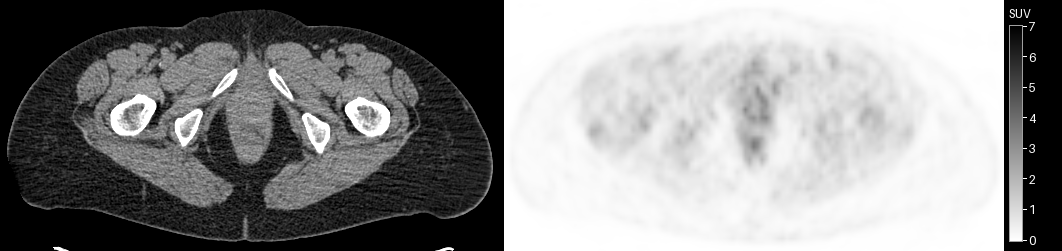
PET/CT with FDG, axial view; CT on the left, PET in inverted gray scale on the right.
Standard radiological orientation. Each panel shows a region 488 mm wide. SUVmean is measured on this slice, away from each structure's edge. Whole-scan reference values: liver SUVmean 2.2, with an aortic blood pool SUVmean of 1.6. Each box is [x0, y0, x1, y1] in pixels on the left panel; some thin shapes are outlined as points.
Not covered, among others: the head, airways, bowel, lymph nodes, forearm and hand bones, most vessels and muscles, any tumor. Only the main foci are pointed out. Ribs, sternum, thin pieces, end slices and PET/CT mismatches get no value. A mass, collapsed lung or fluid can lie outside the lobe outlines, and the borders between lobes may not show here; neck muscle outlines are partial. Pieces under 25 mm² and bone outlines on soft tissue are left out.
Pelvis.
| Structure | Location | Uptake |
|---|---|---|
| left gluteus maximus | [267, 143, 395, 208] | SUVmean 0.8 |
| right gluteus maximus | [101, 138, 228, 204] | SUVmean 0.7 |
| left iliopsoas | [344, 78, 362, 96] | - |
| right iliopsoas | [135, 75, 155, 93] | SUVmean 0.9 |
| left ischium | [302, 112, 329, 153] | SUVmean 1.4 |
| left inferior pubic (ischiopubic) ramus | outline 269,69 274,69 275,73 280,75 291,92 292,102 287,101 270,81 267,74 | - |
| right ischium | [175, 109, 201, 145] | SUVmean 1.4 |
| right inferior pubic (ischiopubic) ramus | [212, 69, 237, 96] | - |
| left femur | [345, 97, 390, 136] | SUVmean 1.5 |
| right femur | [110, 94, 155, 135] | SUVmean 1.3 |